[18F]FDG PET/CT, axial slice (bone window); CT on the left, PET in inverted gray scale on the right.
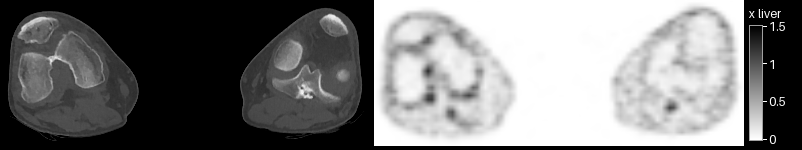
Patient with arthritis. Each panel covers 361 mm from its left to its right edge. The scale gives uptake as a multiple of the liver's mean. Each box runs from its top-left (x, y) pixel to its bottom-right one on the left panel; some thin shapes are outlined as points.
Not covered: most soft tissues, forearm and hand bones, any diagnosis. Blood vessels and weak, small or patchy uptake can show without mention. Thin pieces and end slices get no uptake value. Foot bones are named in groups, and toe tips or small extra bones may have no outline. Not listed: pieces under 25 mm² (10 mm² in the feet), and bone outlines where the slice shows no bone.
Level of the knees.
The left femur is at (274, 38) to (304, 72) and (333, 66) to (349, 85), mean uptake 0.1 times the liver's. Right femur, (18, 30) to (105, 102), mean uptake 0.1 times the liver's. Left patella, (321, 13) to (347, 34), mean uptake 0.1 times the liver's. Right patella (18, 15) to (57, 42): mean uptake 0.1 times the liver's. Left tibia, (273, 63) to (343, 103), mean uptake 0.1 times the liver's.
There is a focus of increased uptake in the right knee region, next to the right femur (peak uptake 1.2 times the liver's mean), at (50, 66) to (58, 75). A focus of increased uptake lies in the right knee region, next to the right femur, at (50, 93) to (60, 102); peak uptake 1.2 times the liver's mean. Blood vessels and other physiologic uptake can look like this, as can disease.